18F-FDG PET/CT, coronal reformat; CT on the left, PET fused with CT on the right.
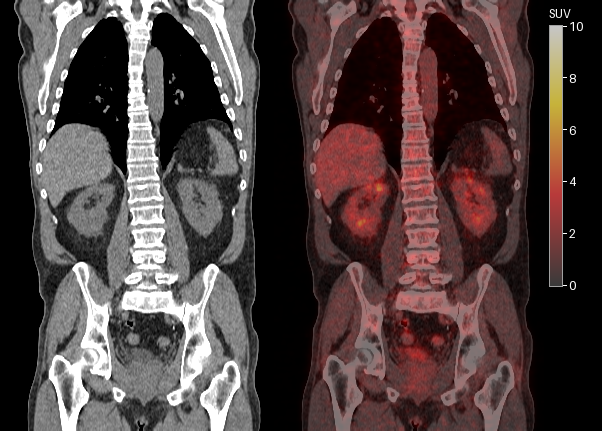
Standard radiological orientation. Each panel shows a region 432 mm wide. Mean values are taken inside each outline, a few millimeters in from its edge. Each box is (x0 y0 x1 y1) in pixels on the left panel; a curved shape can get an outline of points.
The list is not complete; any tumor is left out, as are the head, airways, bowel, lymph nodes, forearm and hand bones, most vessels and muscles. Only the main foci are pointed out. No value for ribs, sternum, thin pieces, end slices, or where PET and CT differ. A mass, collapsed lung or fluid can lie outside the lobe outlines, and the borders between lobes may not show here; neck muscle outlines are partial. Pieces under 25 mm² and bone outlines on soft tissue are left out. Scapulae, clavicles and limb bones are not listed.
The plane lies in the back part of the trunk.
On this slice:
- Left kidney: (177 178 222 235); SUVmean 2.4, similar to the liver
- Right kidney: (66 184 114 237); SUVmean 2.6, above the liver
- Liver: (42 124 111 207); SUVmean 2.2
- Left lower lobe: (160 64 231 166); SUVmean 0.5, well below the liver
- Right lower lobe: (54 67 128 171); SUVmean 0.6, well below the liver
- Left upper lobe: (152 15 211 72); SUVmean 0.6, well below the liver
- Right upper lobe: (66 17 128 78); SUVmean 0.6, well below the liver
- Spleen: (206 127 237 175) and (178 165 182 170); SUVmean 1.3, below the liver
- Aorta: (145 49 163 123); SUVmean 1.7, below the liver
- Left gluteus medius: (211 274 246 359); SUVmean 0.8
- Right gluteus medius: (45 272 78 359); SUVmean 1.0
- Left gluteus minimus: outline 207,307 215,338 223,350 222,355 216,353 205,329 204,311; SUVmean 1.0
- Right gluteus minimus: outline 80,304 84,305 86,311 85,329 81,340 76,348 71,349 64,355 60,355 61,350 65,348 75,333; SUVmean 1.1
- Left psoas: (164 193 187 276); SUVmean 0.9
- Left iliopsoas: (185 277 203 301)
- Right psoas: (108 197 128 284); SUVmean 1.0
- Right iliopsoas: (89 274 111 303); SUVmean 0.7
- Left hip bone: outline 209,264 215,264 218,270 212,289 203,307 203,331 209,343 210,351 203,358 201,372 191,379 189,385 180,392 179,402 169,404 166,394 171,390 180,390 182,387 180,377 183,345 185,344 185,326 183,325 185,305 195,305 201,301 205,289 204,272; SUVmean 0.9
- Right hip bone: (72 262 111 378) and (112 388 123 402); SUVmean 1.0
- Sacrum: (122 290 180 314); SUVmean 1.7
- Vertebrae (parts of 17 levels): (108 0 130 8) and (141 0 159 6) and (121 7 149 23) and (129 26 149 38) and (129 39 146 53) and (129 54 143 68) and (129 69 142 81) and (127 84 142 98) and (129 97 146 110) and (129 112 149 126) and (127 127 154 141) and (127 144 156 160) and (127 163 157 181) and (127 184 162 201) and (130 204 163 224) and (132 229 163 246) and (132 251 164 267) and (126 272 156 288) and (155 274 175 284); SUVmean 2.1
- Right ribs: (108 11 116 16) and (124 22 128 31) and (82 26 93 36) and (70 49 76 57) and (61 71 67 80) and (56 88 61 98) and (52 103 58 113) and (47 120 53 130) and (39 139 44 151) and (37 163 41 173) and (41 189 45 198) and (53 216 56 222)
- Left ribs: (162 0 170 8) and (153 7 160 12) and (148 21 151 29) and (183 26 193 35) and (201 45 206 53) and (211 62 217 72) and (214 77 220 87) and (220 94 227 104) and (227 109 234 121) and (235 129 241 140) and (240 150 245 160) and (241 180 245 188) and (232 208 234 215)
Increased uptake in or close to the left kidney lies at (194 176 196 181) and (202 217 205 220); highest among them: peak SUV 4.5 in this picture. On PET there is increased uptake at (83 219 91 226) and (102 184 107 190), in or next to the right kidney (brightest of these: peak SUV 5.4 in this picture).